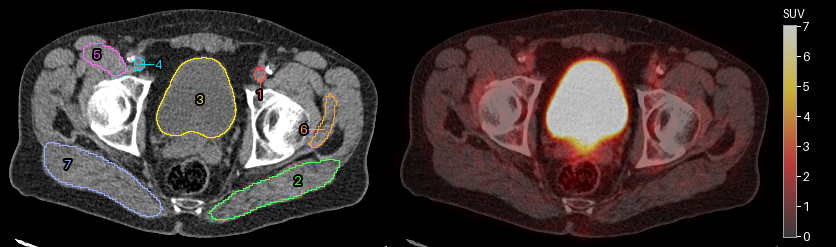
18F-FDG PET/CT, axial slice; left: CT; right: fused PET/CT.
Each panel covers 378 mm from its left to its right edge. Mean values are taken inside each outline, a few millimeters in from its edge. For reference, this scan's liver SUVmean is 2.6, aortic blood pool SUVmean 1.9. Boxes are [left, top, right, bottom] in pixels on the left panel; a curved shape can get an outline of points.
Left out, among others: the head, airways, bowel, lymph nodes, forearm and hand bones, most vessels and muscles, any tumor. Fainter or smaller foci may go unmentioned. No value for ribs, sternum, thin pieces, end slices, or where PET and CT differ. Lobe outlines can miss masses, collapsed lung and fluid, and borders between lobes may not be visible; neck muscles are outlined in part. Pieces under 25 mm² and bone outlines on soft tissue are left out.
Pelvic level.
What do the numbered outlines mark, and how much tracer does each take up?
1: left external iliac or femoral vein
2: left gluteus maximus, SUVmean 0.5
3: urinary bladder, peak above SUV 7, the top of the scale
4: right external iliac or femoral vein
5: right iliopsoas, SUVmean 0.7
6: left gluteus minimus, SUVmean 0.7
7: right gluteus maximus, SUVmean 0.5
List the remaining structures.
Left external iliac or femoral artery: [266, 63, 274, 73]
Right external iliac or femoral artery: [126, 53, 134, 61]
Left gluteus medius: [325, 110, 356, 158]; SUVmean 0.7
Right gluteus medius: [32, 76, 67, 141]; SUVmean 0.6
Right gluteus minimus: [61, 80, 88, 133]; SUVmean 0.6
Left iliopsoas: [269, 63, 311, 92]; SUVmean 0.7
Left hip bone around the acetabulum: [245, 90, 293, 167]; SUVmean 0.9
Right ilium and acetabulum: [92, 76, 151, 155]; SUVmean 1.0
Sacrum: [159, 192, 215, 212]
Left femur: [264, 100, 309, 148]; SUVmean 0.5
Right femur: [86, 86, 129, 127]; SUVmean 0.5
Increased uptake in or close to the urinary bladder lies at [155, 60, 236, 152]; peak above SUV 7, the top of the scale.